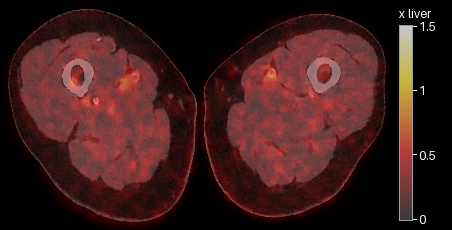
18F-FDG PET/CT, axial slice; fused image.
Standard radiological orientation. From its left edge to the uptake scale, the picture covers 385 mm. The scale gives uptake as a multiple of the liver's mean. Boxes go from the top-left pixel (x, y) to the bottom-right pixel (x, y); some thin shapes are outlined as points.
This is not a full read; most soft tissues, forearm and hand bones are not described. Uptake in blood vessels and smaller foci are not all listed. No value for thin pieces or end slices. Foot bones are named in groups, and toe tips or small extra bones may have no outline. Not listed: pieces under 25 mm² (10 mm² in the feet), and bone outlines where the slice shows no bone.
The slice passes through the thighs.
[{"structure": "left femur", "location": "(307, 55) to (341, 91)", "uptake": "mean uptake 0.3 times the liver's"}, {"structure": "right femur", "location": "(63, 57) to (92, 96)", "uptake": "mean uptake 0.3 times the liver's"}]